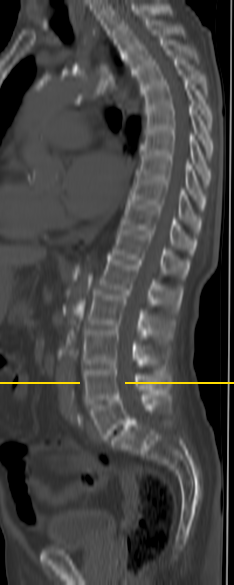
The yellow line on this side view shows where the following axial slice lies.
The slice is at L4.
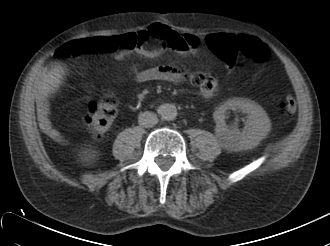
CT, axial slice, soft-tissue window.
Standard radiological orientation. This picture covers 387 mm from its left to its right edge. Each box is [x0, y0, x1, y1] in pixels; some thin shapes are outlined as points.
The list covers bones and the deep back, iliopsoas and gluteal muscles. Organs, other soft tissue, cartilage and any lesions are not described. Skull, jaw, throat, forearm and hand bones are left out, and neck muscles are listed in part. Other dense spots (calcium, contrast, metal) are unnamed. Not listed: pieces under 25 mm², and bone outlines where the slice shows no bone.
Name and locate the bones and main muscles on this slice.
Labeled structures:
- L4: outline 159,129 175,131 181,136 185,158 193,167 182,168 169,176 163,202 160,201 161,185 158,175 150,172 147,165 143,166 141,173 134,167 122,170 142,158 147,138
- Left iliac bone: outline 261,158 263,158 263,160 260,164 240,179 232,180 230,178 233,173
- Left paraspinal muscles: [169, 176, 216, 216]
- Right paraspinal muscles: [107, 175, 157, 214]
- Left psoas muscle: [189, 130, 218, 161]
- Right psoas muscle: [113, 127, 142, 161]